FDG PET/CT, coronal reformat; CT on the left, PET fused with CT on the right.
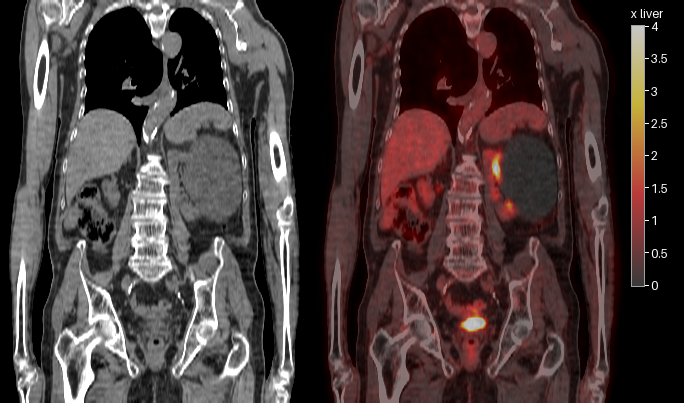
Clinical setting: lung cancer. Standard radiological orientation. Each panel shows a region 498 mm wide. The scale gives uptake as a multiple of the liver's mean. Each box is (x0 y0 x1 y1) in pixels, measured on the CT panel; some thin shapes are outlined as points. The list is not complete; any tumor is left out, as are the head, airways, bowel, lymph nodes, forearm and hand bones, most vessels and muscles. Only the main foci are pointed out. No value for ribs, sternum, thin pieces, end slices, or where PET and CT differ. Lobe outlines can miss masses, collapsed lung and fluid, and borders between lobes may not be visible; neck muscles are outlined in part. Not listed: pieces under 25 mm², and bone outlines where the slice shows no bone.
The plane lies in the middle of the trunk.
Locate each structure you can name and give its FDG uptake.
Anatomy and uptake:
Right adrenal gland: (124 153 130 161)
Urinary bladder: (149 322 161 327)
Left kidney: (168 150 193 190) and (178 197 201 221); mean uptake 1.0 times the liver's
Right kidney: (102 181 120 205); mean uptake 1.2 times the liver's
Liver: (67 109 136 199); mean uptake on this slice 1.0 times the whole liver's mean
Left lower lobe: (168 9 227 115); mean uptake 0.3 times the liver's
Right lower lobe: outline 151,44 154,50 158,50 161,53 161,77 159,83 153,87 150,93 142,93 141,96 139,93 134,93 131,97 130,102 134,106 147,106 147,111 140,125 138,140 134,125 124,115 123,111 116,111 115,108 105,108 104,105 98,105 97,108 91,108 91,106 94,103 99,103 109,94 115,94 117,97 121,91 137,90 138,84 141,83 142,75 139,71 134,71 133,74 132,72 140,65 141,59 145,58; mean uptake 0.3 times the liver's
Right middle lobe: (85 81 120 111); mean uptake 0.2 times the liver's
Right upper lobe: (85 6 150 90); mean uptake 0.2 times the liver's
Spleen: (165 103 230 143); mean uptake 0.8 times the liver's
Aorta: (143 91 177 140) and (162 31 180 58); mean uptake 0.8 times the liver's
Left iliac vein: (172 278 175 280)
Left deep back muscles: (164 0 175 2)
Right deep back muscles: (140 0 148 2)
Left gluteus medius: (222 250 250 330); mean uptake 0.3 times the liver's
Right gluteus medius: (51 250 77 333); mean uptake 0.3 times the liver's
Left gluteus minimus: (215 281 230 330)
Right gluteus minimus: (70 281 87 330); mean uptake 0.4 times the liver's
Left psoas: (168 184 187 258); mean uptake 0.3 times the liver's
Left iliopsoas: (195 259 215 277)
Right iliopsoas: outline 128,200 129,252 119,268 112,272 108,286 97,286 96,283 92,283 89,280 84,271 83,256 85,256 91,275 100,275 101,272 112,271 113,244; mean uptake 0.3 times the liver's
Left ilium, acetabulum and ischium: outline 216,237 221,237 221,240 224,241 224,246 221,250 224,265 216,278 214,291 217,324 215,330 208,331 208,340 205,346 201,346 194,353 189,365 183,369 182,374 176,377 172,369 183,355 185,337 195,311 195,281 205,281 206,278 210,278 220,265 220,259 217,255 214,255; mean uptake 0.3 times the liver's
Right ilium, acetabulum and ischium: outline 78,241 84,241 85,244 81,259 83,274 91,284 101,287 101,290 106,291 108,294 123,334 126,358 133,362 137,369 137,374 134,377 128,371 126,359 122,358 118,352 113,352 112,349 108,349 105,346 106,341 109,341 111,336 109,325 103,324 102,321 99,324 91,324 89,321 89,303 79,271 80,253 77,246; mean uptake 0.3 times the liver's
Left femur: (222 334 248 377) and (199 322 215 340); mean uptake 0.1 times the liver's
Right femur: (55 319 115 402); mean uptake 0.2 times the liver's
Left humerus: (270 131 285 183) and (277 194 292 221); mean uptake 0.2 times the liver's
Right humerus: (34 41 48 108) and (40 0 61 24); mean uptake 0.2 times the liver's
Left scapula: outline 201,0 209,0 210,3 222,3 230,12 231,9 235,8 236,3 242,3 238,11 234,12 232,18 236,22 238,40 245,44 245,49 237,49 236,28 225,9 221,8 220,5 209,5 208,2 201,2
Right scapula: (59 0 82 24); mean uptake 0.3 times the liver's
Vertebrae (parts of 9 levels): (131 0 167 8) and (149 9 166 33) and (154 34 159 36) and (141 156 164 174) and (133 175 166 196) and (132 200 164 218) and (132 219 165 240) and (132 241 167 261) and (135 266 167 280); mean uptake 0.5 times the liver's
Right ribs: (106 0 129 11) and (143 12 146 21) and (86 25 91 33) and (80 41 85 49) and (80 53 83 61) and (80 69 85 77) and (80 87 85 96) and (79 106 83 118) and (70 128 76 140) and (63 159 66 171) and (61 200 63 208)
Left ribs: (167 6 173 18) and (203 12 211 21) and (216 28 221 36) and (220 47 223 52) and (221 62 225 68) and (223 78 228 90) and (228 100 232 111) and (233 125 237 133) and (242 156 246 168) and (243 191 246 202)
On PET there is increased uptake at (146 316 170 330), in or next to the urinary bladder (peak over 4 x liver, where the scale ends). On PET there is increased uptake at (177 156 184 177) and (192 203 195 208), in or next to the left kidney (highest among them: peak over 4 x liver, where the scale ends).